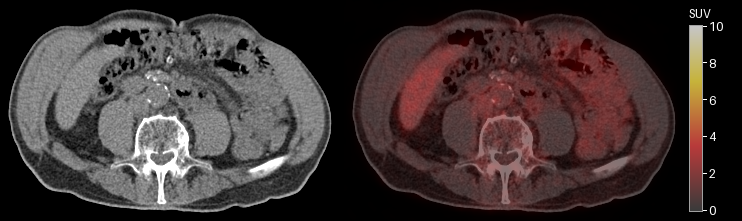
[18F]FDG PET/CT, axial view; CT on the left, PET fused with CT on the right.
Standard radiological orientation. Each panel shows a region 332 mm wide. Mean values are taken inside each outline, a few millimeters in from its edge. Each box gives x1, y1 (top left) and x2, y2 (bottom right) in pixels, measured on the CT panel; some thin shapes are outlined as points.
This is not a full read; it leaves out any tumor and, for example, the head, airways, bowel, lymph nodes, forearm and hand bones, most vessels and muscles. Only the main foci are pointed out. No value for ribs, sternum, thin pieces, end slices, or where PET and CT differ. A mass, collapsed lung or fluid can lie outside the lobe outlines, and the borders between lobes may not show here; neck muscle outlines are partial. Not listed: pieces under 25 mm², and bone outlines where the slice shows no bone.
Lower abdomen, at the iliac crests.
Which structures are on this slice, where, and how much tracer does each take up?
Liver, x1=55 y1=46 x2=123 y2=128, SUVmean 2.1. Aorta, x1=145 y1=83 x2=169 y2=104, SUVmean 1.5. The inferior vena cava is at x1=130 y1=95 x2=147 y2=111, SUVmean 1.8. The left deep back muscles are at x1=168 y1=172 x2=224 y2=204, SUVmean 0.7. The right deep back muscles are at x1=95 y1=171 x2=155 y2=204, SUVmean 0.7. Left psoas, x1=192 y1=108 x2=227 y2=154, SUVmean 0.6. The right psoas is at x1=99 y1=100 x2=134 y2=154, SUVmean 0.7. Left ilium at outline 289,154 277,168 266,174 253,176 247,171 263,165 273,158. Vertebra, outline 155,115 177,118 187,134 189,156 211,166 192,165 181,176 175,168 168,168 163,178 163,204 158,202 159,183 154,168 148,167 144,173 138,173 127,164 112,167 115,161 133,156 139,125 144,118, SUVmean 1.2.